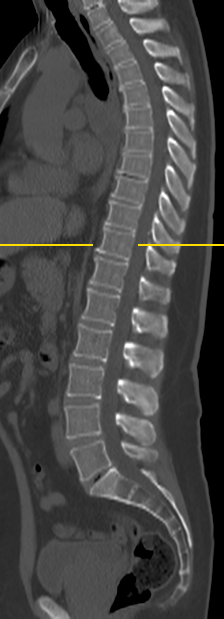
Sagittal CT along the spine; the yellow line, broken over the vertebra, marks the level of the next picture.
The slice is at T11.
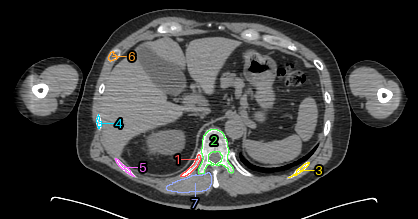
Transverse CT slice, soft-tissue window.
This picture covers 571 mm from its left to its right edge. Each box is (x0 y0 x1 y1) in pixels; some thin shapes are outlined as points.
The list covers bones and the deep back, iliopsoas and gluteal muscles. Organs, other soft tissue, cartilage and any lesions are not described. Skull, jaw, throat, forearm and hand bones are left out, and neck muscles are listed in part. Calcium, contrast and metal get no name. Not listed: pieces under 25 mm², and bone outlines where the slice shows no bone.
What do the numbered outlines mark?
1: right 11th rib
2: T11 vertebra
3: left 10th rib
4: right 9th rib
5: right 10th rib
6: right 7th rib
7: right deep back muscles
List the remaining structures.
Part of T10: (213 170 218 187)
Left 7th rib: (314 60 322 69)
Left 8th rib: (325 91 330 101)
Left 9th rib: (324 121 330 134)
Left 11th rib: (229 153 251 175)
Right 8th rib: (99 84 104 92)
Left humerus: (377 88 391 102)
Right humerus: (32 83 48 97)
Left deep back muscles: (219 170 263 192)